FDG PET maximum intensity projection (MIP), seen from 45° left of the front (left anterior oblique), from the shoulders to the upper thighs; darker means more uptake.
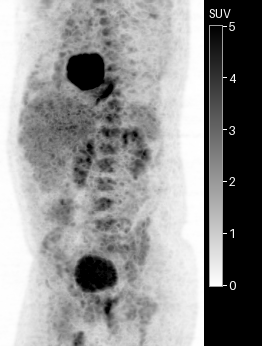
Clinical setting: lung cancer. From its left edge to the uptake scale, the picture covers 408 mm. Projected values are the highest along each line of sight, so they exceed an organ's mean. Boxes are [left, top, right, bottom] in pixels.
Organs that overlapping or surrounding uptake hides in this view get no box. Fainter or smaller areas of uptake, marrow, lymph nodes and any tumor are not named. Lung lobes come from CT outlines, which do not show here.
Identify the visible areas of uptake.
Organs that stand out:
- Liver: [20, 86, 106, 193]; projected value about SUV 2.6
- Spleen: [119, 100, 161, 147]; projected value about SUV 2.1
- Left kidney: [109, 119, 157, 181]; peak over SUV 5, where the scale ends
- Right kidney: [68, 129, 102, 193]; peak over SUV 5, where the scale ends
- Urinary bladder: [71, 254, 119, 297]; peak over SUV 5, where the scale ends
An area of increased uptake lies in the chest, right of the midline, covering [64, 51, 107, 91]; peak over SUV 5, where the scale ends. Focal uptake in the lower chest or upper abdomen, near the midline, at [95, 97, 100, 105]: peak over SUV 5, where the scale ends.
Further increased uptake at [103, 299, 112, 315] (peak over SUV 5, where the scale ends) lies outside the named organs, though on this projection it may overlap them.